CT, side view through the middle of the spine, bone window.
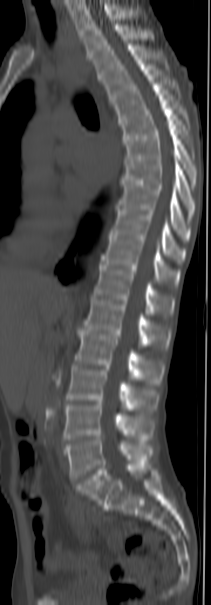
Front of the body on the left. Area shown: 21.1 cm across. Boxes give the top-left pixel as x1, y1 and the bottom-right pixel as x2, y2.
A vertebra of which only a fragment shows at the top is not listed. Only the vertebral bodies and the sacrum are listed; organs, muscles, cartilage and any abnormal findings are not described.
Vertebral bodies, top to bottom:
C7: x1=67 y1=0 x2=85 y2=11 (cut by the top edge)
T1: x1=74 y1=14 x2=94 y2=30
T2: x1=83 y1=33 x2=105 y2=51
T3: x1=94 y1=50 x2=116 y2=75
T4: x1=104 y1=70 x2=133 y2=99
T5: x1=114 y1=90 x2=143 y2=119
T6: x1=122 y1=114 x2=155 y2=139
T7: x1=127 y1=135 x2=160 y2=159
T8: x1=125 y1=163 x2=161 y2=184
T9: x1=120 y1=185 x2=157 y2=209
T10: x1=114 y1=210 x2=150 y2=236
T11: x1=102 y1=240 x2=141 y2=269
T12: x1=95 y1=270 x2=131 y2=299
L1: x1=88 y1=300 x2=123 y2=331
L2: x1=78 y1=330 x2=115 y2=364
L3: x1=68 y1=369 x2=106 y2=399
L4: x1=63 y1=405 x2=101 y2=439
L5: x1=66 y1=440 x2=103 y2=474
Sacrum and coccyx: x1=76 y1=465 x2=189 y2=594